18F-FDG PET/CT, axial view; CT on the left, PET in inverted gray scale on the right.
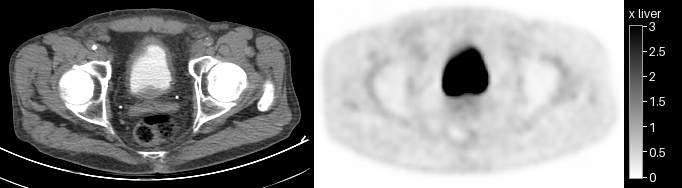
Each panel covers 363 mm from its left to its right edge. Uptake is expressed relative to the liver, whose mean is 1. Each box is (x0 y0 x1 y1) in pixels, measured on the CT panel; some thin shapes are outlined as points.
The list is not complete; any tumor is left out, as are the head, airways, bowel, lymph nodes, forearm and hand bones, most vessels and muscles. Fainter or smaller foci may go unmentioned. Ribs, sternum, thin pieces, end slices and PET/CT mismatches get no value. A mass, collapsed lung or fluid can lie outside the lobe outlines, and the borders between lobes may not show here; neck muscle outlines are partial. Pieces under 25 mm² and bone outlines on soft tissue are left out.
The slice passes through the pelvis.
The bladder is at (130 54 159 98), peak above the display maximum of 3 x liver. Left external iliac or femoral artery: (204 37 213 46). The right external iliac or femoral artery is at (87 41 96 49). The left external iliac or femoral vein is at (193 41 205 55). Right external iliac or femoral vein at (95 46 107 58). Left gluteus maximus outline 280,106 287,111 287,121 269,135 192,159 177,157 182,148 194,141 263,116: about 0.4 x liver. The right gluteus maximus is at outline 27,114 34,115 58,129 120,147 133,160 126,162 103,154 48,145 26,130 24,118, about 0.5 x liver. Right gluteus medius, (14 58 39 110), about 0.5 x liver. Left gluteus minimus at (260 59 263 65). Right gluteus minimus: outline 43,71 51,93 64,109 62,113 48,105 38,91 36,84. Left iliopsoas muscle (215 32 246 57): about 0.4 x liver. Right iliopsoas muscle (53 37 90 62): about 0.5 x liver. Left pelvic bone around the acetabulum, (189 56 234 130), about 0.4 x liver. Right pelvic bone around the acetabulum (67 61 110 126): about 0.5 x liver. Coccyx or lowest sacrum: (140 152 165 158). The left femur is at (208 62 247 101) and (258 84 272 109), about 0.2 x liver. Right femur (59 71 93 103): about 0.2 x liver.
Increased uptake in or close to the bladder lies at (128 47 174 96); peak above the display maximum of 3 x liver.